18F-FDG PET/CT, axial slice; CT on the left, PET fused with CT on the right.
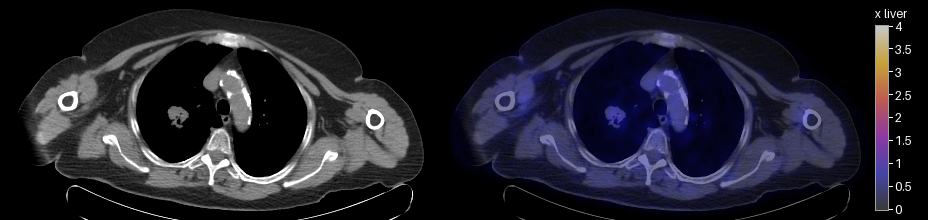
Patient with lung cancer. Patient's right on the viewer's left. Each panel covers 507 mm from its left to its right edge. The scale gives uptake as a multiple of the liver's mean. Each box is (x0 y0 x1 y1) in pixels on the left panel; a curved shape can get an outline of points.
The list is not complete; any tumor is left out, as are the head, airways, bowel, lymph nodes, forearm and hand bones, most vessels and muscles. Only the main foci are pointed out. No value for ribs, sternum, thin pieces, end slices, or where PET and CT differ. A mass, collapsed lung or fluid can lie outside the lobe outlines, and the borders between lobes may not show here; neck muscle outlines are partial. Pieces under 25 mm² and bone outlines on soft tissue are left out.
Chest.
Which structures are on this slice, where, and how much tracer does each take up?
Left lower lobe, (234 139 284 176), mean uptake 0.3 times the liver's. The right lower lobe is at (150 142 204 161). Left upper lobe, (234 49 306 161), mean uptake 0.2 times the liver's. Right upper lobe, (137 42 230 145) and (169 96 173 102), mean uptake 0.2 times the liver's. Aorta at (223 73 247 114) and (239 122 246 129). Left deep back muscles (216 170 238 187): mean uptake 0.5 times the liver's. The right deep back muscles are at (184 166 208 181), mean uptake 0.4 times the liver's. Left humerus, (366 109 383 128), mean uptake 0.3 times the liver's. The right humerus is at (58 91 77 110), mean uptake 0.4 times the liver's. The left scapula is at outline 328,151 336,153 334,159 325,160 320,168 310,176 287,186 284,184 285,182 300,179 315,171 320,166. Right scapula: outline 109,134 112,134 115,137 121,152 128,159 139,166 146,167 147,170 143,171 129,162 122,155 118,147 114,143 105,142 104,137. Sternum: (219 33 241 46). The vertebrae (parts of two levels) are at (207 129 229 153) and (202 155 209 160) and (202 159 228 184) and (220 160 228 164) and (189 161 200 168) and (229 170 237 177), mean uptake 0.6 times the liver's. The right ribs are at (132 76 143 101) and (132 119 138 136) and outline 142,148 148,149 159,159 171,164 188,160 201,151 203,153 189,165 166,166 155,163 143,152. Left ribs at (298 84 314 107) and (302 115 314 147) and outline 230,153 244,173 256,178 269,177 284,169 293,159 297,161 282,177 271,182 258,183 243,179 238,174 229,158.